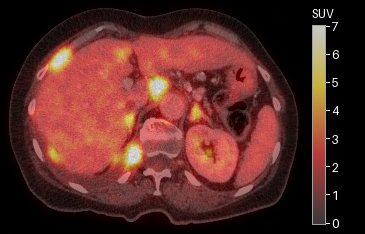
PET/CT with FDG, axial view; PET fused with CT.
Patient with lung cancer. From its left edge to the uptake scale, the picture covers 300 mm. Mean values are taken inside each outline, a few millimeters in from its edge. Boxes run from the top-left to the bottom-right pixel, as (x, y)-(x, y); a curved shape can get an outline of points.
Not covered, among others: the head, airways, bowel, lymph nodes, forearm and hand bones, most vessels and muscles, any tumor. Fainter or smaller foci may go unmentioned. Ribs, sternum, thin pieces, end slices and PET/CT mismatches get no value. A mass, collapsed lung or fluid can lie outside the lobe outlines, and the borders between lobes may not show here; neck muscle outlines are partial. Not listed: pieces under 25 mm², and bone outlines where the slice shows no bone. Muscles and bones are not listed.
Abdomen.
Outlined structures:
Left adrenal gland: (189, 103)-(210, 120)
Right adrenal gland: (128, 111)-(136, 133); overlapped by the focus
Left kidney: (186, 124)-(237, 182); SUVmean 2.7
Liver: (35, 35)-(253, 173); SUVmean 2.6
Spleen: (235, 106)-(277, 185); SUVmean 2.3
Stomach: (226, 63)-(256, 96); SUVmean 2.0
Aorta: (160, 94)-(184, 119); SUVmean 2.1
Inferior vena cava: (125, 92)-(147, 113)
Portal and splenic vein: (121, 78)-(131, 88) and (194, 91)-(202, 100)
A focus of increased uptake lies at the edge of the right adrenal gland, at (124, 113)-(133, 125); peak SUV 5.8 in this picture. A focus of increased uptake lies over the left adrenal gland, at (193, 107)-(199, 119); peak SUV 5.0 in this picture.
Further areas of uptake in the abdomen or pelvis: (149, 76)-(167, 100), (121, 144)-(141, 167), (49, 48)-(70, 70), (49, 148)-(58, 159) and (114, 155)-(118, 161); highest among them: peak above SUV 7, the top of the scale.